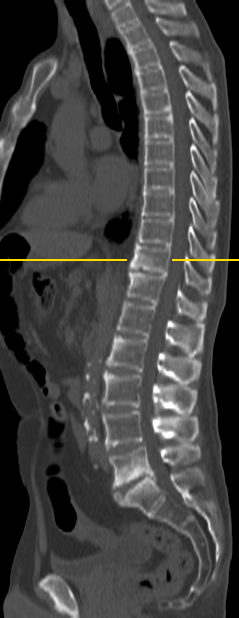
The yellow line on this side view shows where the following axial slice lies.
The slice is at T11.
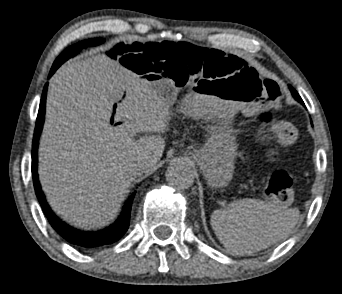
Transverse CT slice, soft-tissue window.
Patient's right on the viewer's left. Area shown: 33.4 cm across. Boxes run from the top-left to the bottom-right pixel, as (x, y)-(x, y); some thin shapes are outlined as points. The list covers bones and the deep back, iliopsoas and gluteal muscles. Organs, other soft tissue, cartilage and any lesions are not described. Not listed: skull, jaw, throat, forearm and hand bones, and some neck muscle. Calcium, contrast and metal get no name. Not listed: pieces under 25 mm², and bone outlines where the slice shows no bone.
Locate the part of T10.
At (159, 251)-(167, 270).
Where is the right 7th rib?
At (31, 98)-(39, 118).
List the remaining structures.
Left 10th rib: (268, 238)-(295, 261)
Left 11th rib: (199, 244)-(231, 263) and (185, 229)-(193, 240)
Right 8th rib: (22, 151)-(30, 183)
Left 9th rib: (308, 196)-(321, 223)
Left 7th rib: (297, 87)-(313, 112)
Right 10th rib: (62, 244)-(90, 261)
T11 vertebra: (136, 187)-(188, 258)
Right 11th rib: (114, 225)-(142, 252)
Right deep back muscles: (106, 251)-(158, 272)
Right 9th rib: (31, 201)-(45, 234)
Left deep back muscles: (168, 251)-(221, 275)
Left 8th rib: (317, 148)-(325, 169)